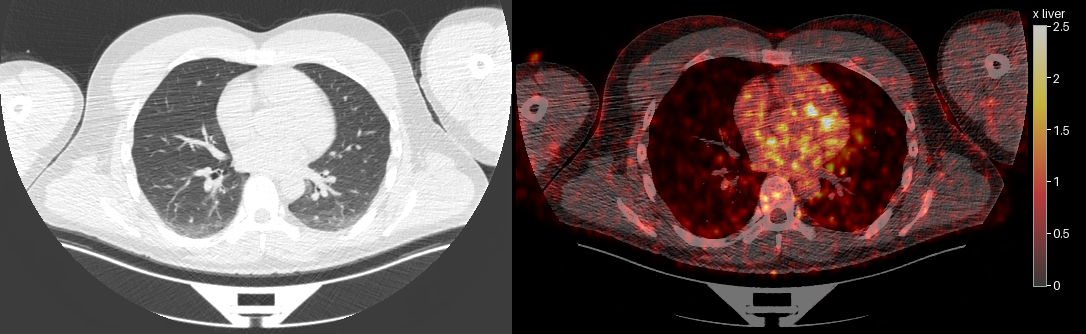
FDG PET/CT, transverse slice (lung window); left: CT; right: fused PET/CT.
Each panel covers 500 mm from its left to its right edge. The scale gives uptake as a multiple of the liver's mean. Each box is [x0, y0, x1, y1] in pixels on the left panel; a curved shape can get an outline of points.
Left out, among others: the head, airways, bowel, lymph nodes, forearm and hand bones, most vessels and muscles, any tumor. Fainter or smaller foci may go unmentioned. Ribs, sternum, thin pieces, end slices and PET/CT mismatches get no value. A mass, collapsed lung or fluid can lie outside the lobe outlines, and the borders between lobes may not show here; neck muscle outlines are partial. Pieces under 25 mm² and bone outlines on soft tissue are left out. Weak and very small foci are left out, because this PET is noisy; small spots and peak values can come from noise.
The slice passes through the chest.
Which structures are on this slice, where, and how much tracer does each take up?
Anatomy and uptake:
Left lower lobe: [288, 164, 378, 232]; mean uptake 0.4 times the liver's
Right lower lobe: [136, 161, 249, 238]; mean uptake 0.4 times the liver's
Right middle lobe: [132, 62, 255, 170]; mean uptake 0.2 times the liver's
Left upper lobe: [293, 62, 390, 186]; mean uptake 0.4 times the liver's
Right upper lobe: [163, 58, 229, 83]; mean uptake 0.2 times the liver's
Myocardium: [289, 100, 334, 150]; mean uptake 1.2 times the liver's
Left atrium: [237, 134, 300, 170]; mean uptake 1.1 times the liver's
Right atrium: [217, 86, 251, 141]; mean uptake 0.9 times the liver's
Left ventricle: [288, 120, 294, 132]
Right ventricle: [257, 71, 316, 112]; mean uptake 0.8 times the liver's
Aorta: [252, 108, 284, 137] and [281, 176, 304, 200]; mean uptake 0.9 times the liver's
Left deep back muscles: [268, 233, 310, 255]; mean uptake 0.2 times the liver's
Right deep back muscles: [218, 233, 259, 256]; mean uptake 0.2 times the liver's
Left humerus: [469, 53, 493, 78]; mean uptake 0.2 times the liver's
Right humerus: [5, 96, 32, 121]; mean uptake 0.2 times the liver's
Left scapula: [384, 191, 415, 234]
Right scapula: outline 102,199 139,235 132,234 113,220 103,208
Sternum: [243, 49, 276, 63]
Vertebrae (parts of two levels): outline 258,176 273,183 277,196 276,215 296,228 299,234 296,238 272,227 244,230 236,241 228,241 232,230 248,218 244,190 249,180 and [260, 234, 265, 247]; mean uptake 0.8 times the liver's
Right ribs: [169, 50, 197, 67] and [127, 103, 137, 129] and [121, 145, 130, 162] and [127, 176, 139, 201] and outline 242,208 244,217 225,238 208,246 180,246 169,241 160,230 163,228 183,239 216,239 232,226
Left ribs: [334, 66, 365, 85] and [389, 111, 397, 130] and [394, 142, 400, 156] and [386, 168, 394, 190] and [343, 211, 373, 239]